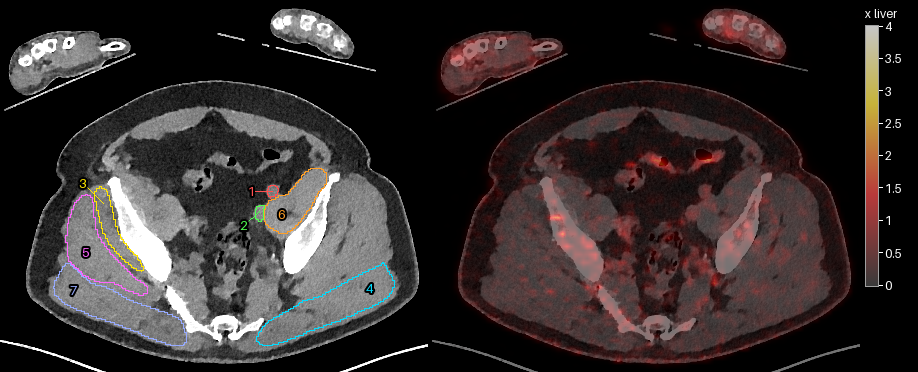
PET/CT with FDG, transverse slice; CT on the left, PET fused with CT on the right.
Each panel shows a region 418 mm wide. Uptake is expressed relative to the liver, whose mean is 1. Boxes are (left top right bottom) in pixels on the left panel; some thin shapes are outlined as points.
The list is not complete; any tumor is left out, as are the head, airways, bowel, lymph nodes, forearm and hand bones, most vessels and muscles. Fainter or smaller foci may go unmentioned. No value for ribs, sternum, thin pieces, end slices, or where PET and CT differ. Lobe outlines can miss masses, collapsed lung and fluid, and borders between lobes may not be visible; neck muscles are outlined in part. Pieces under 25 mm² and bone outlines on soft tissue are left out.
The slice passes through the pelvis.
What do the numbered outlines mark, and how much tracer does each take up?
1: left external iliac artery
2: left external iliac vein
3: right gluteus minimus, about 0.2 x liver
4: left gluteus maximus, about 0.2 x liver
5: right gluteus medius, about 0.2 x liver
6: left iliopsoas muscle, about 0.2 x liver
7: right gluteus maximus, about 0.2 x liver
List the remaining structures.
Right external iliac artery: (188 215 198 224)
Right iliac vein: (184 223 198 234)
Left gluteus medius: (301 183 386 288); about 0.2 x liver
Left gluteus minimus: (316 185 351 262); about 0.3 x liver
Right iliopsoas muscle: (122 174 181 236); about 0.2 x liver
Left iliac bone: (285 185 330 273) and (331 174 337 181); about 0.5 x liver
Right iliac bone: outline 111,178 118,179 119,189 133,212 161,241 168,259 165,278 154,278 123,240 119,213 108,184 and (168 291 178 307); about 0.6 x liver
Sacrum: outline 179,302 182,310 203,327 220,316 231,317 246,325 262,321 258,329 248,330 239,339 229,338 231,331 225,329 219,331 219,339 214,339 201,330 189,332 186,329 177,307; about 0.3 x liver